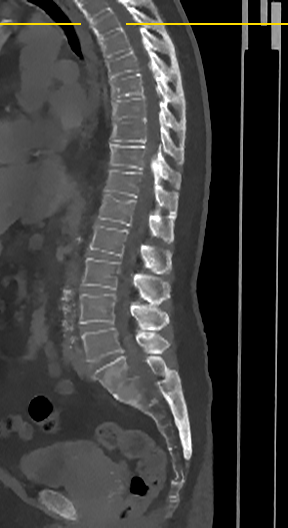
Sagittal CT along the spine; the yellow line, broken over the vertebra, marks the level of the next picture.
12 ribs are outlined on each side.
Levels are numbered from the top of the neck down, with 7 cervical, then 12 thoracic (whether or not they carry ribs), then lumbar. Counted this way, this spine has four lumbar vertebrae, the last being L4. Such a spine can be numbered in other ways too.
Level: T4.
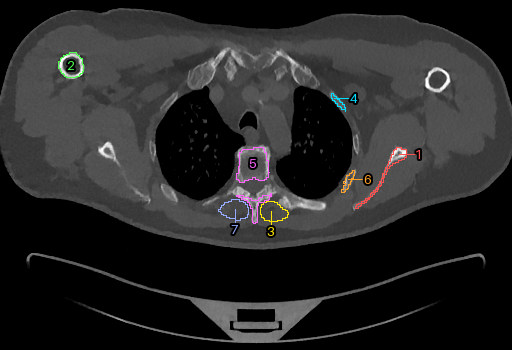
CT, axial slice, bone window.
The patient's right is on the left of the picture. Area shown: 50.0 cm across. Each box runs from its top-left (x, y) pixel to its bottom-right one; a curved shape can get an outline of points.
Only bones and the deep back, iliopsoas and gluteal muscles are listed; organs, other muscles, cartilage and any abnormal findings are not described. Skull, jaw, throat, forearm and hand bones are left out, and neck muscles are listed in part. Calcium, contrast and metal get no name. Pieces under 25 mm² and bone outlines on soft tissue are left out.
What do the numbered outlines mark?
1: left scapula
2: right humerus
3: left deep back muscles
4: left rib
5: T4 vertebra
6: left rib
7: right deep back muscles
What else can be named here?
Part of T5: (258, 186) to (269, 196) and (275, 198) to (286, 209) and (238, 187) to (248, 196)
Sternum: (235, 48) to (278, 66)
Left clavicle: (276, 66) to (284, 74)
Right clavicle: (226, 61) to (237, 76)
Left humerus: (425, 66) to (450, 91)
Right scapula: outline (107, 141) (111, 143) (117, 162) (131, 185) (146, 195) (148, 200) (136, 196) (120, 169) (98, 154) (98, 149)
Right ribs: (188, 51) to (225, 89) and (160, 94) to (176, 112) and (149, 142) to (156, 161) and (161, 184) to (179, 201)
Left ribs: (286, 56) to (319, 87) and (352, 135) to (357, 155) and (286, 193) to (323, 210)